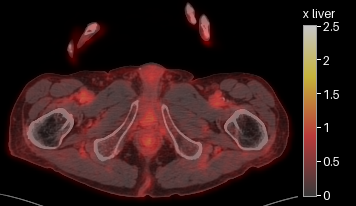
FDG PET/CT, axial view; PET fused with CT.
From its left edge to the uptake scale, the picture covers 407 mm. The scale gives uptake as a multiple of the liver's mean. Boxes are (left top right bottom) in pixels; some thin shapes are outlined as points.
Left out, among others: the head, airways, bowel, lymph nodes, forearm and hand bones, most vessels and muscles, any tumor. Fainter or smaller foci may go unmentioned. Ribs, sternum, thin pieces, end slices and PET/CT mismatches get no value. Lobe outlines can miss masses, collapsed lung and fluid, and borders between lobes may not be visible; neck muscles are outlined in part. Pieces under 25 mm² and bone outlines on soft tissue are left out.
Pelvic level.
[{"structure": "left gluteus maximus", "location": "(159 152 252 187)", "uptake": "mean uptake 0.3 times the liver's"}, {"structure": "right gluteus maximus", "location": "(41 149 135 185)", "uptake": "mean uptake 0.3 times the liver's"}, {"structure": "left iliopsoas", "location": "(226 109 231 112)"}, {"structure": "right iliopsoas", "location": "(64 100 76 112)", "uptake": "mean uptake 0.3 times the liver's"}, {"structure": "left inferior pubic (ischiopubic) ramus and ischium", "location": "outline 162,104 167,107 177,129 192,141 201,144 199,156 191,159 176,152 163,121", "uptake": "mean uptake 0.3 times the liver's"}, {"structure": "right inferior pubic (ischiopubic) ramus and ischium", "location": "outline 137,100 134,119 118,144 118,151 110,158 100,159 94,151 94,141 114,132 125,121 130,106", "uptake": "mean uptake 0.3 times the liver's"}, {"structure": "left femur", "location": "(224 109 268 150)", "uptake": "mean uptake 0.2 times the liver's"}, {"structure": "right femur", "location": "(27 108 73 148)", "uptake": "mean uptake 0.1 times the liver's"}]